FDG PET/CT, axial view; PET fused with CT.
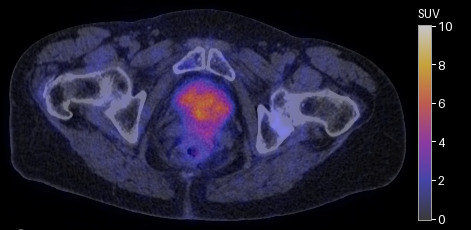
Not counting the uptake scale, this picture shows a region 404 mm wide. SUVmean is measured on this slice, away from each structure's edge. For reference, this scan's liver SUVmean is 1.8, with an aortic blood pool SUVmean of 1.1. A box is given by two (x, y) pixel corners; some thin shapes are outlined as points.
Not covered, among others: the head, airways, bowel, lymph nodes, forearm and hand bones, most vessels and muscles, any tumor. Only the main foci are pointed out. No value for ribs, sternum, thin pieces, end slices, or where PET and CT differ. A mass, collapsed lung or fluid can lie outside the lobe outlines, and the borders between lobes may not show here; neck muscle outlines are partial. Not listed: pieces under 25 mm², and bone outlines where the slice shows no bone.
The slice passes through the pelvis.
Bladder (176, 79)-(233, 124): SUV up to 7.3 here. Left femoral artery: (284, 52)-(294, 62). The right femoral artery is at (120, 37)-(129, 47). Left femoral vein at (275, 57)-(282, 63). Right femoral vein: (130, 41)-(137, 50). Left gluteus maximus, (211, 149)-(328, 202), mean SUV 0.7. The right gluteus maximus is at (64, 128)-(170, 197), mean SUV 0.7. The left iliopsoas muscle is at (295, 66)-(319, 87), mean SUV 1.1. The right iliopsoas muscle is at (87, 44)-(117, 63), mean SUV 1.2. Left pelvic bone around the acetabulum, (255, 104)-(294, 153), mean SUV 1.2. The left pubis is at (206, 48)-(234, 80), mean SUV 1.1. Right pelvic bone around the acetabulum, (104, 91)-(145, 143), mean SUV 0.6. Right pubis, (172, 46)-(205, 73), mean SUV 1.6. The left femur is at (271, 88)-(358, 136), mean SUV 0.6. Right femur, (43, 66)-(131, 119), mean SUV 0.6.